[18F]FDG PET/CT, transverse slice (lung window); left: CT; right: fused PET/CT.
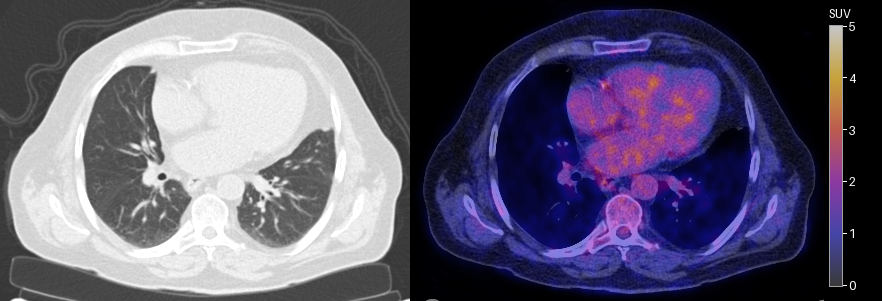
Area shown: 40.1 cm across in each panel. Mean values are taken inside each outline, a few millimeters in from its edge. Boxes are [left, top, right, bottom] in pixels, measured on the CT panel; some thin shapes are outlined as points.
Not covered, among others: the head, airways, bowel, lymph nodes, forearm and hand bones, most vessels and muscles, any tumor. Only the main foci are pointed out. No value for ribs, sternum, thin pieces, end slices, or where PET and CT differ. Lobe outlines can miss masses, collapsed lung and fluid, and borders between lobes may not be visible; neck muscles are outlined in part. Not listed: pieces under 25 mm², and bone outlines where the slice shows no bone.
Chest.
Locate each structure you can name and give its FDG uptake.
On this slice:
- Left lower lobe: [237, 166, 330, 248]; SUVmean about 0.8
- Right lower lobe: [95, 177, 190, 247]; SUVmean about 0.7
- Right middle lobe: [83, 66, 163, 182]; SUVmean about 0.5
- Left upper lobe: [269, 129, 336, 183]; SUVmean about 0.4
- Right upper lobe: [83, 160, 125, 210]
- Myocardium: outline 271,69 297,72 307,88 307,100 299,125 290,139 277,150 257,153 254,148 273,140 291,119 298,99 295,80 288,76 272,77 260,83 236,110 218,111 246,81; SUVmean about 1.5
- Left atrium: [177, 128, 253, 174]; SUVmean about 2.1
- Right atrium: [151, 81, 205, 133]; SUVmean about 1.9
- Left ventricle: [217, 77, 297, 147]; SUVmean about 2.0
- Right ventricle: [191, 60, 271, 110]; SUVmean about 1.9
- Aorta: [217, 174, 243, 199]; SUVmean about 2.0
- Left deep back muscles: [215, 249, 259, 270]; SUVmean about 1.0
- Right deep back muscles: [164, 248, 205, 268]; SUVmean about 1.0
- Left scapula: [332, 196, 363, 235]
- Right scapula: [50, 196, 87, 233]
- Sternum: [179, 38, 234, 53]
- Vertebrae (parts of two levels): [175, 194, 240, 253] and [204, 246, 214, 254]; SUVmean about 1.9
- Right ribs: [91, 61, 122, 96] and [75, 124, 82, 157] and [78, 180, 97, 228] and outline 189,221 191,230 167,253 157,256 132,254 162,245
- Left ribs: [331, 95, 339, 131] and [335, 151, 344, 182] and outline 331,206 331,208 330,209 330,214 328,215 328,219 325,221 324,227 320,229 319,233 318,233 316,235 316,236 315,236 313,238 313,239 312,239 310,241 310,242 309,242 308,244 302,249 302,250 298,251 297,253 294,253 293,254 286,254 290,254 291,252 297,247 298,243 299,243 300,241 302,240 303,238 304,238 306,236 306,235 307,235 309,233 309,232 310,232 312,230 312,229 313,229 315,227 315,226 317,225 318,221 319,221 321,219 321,218 325,216 326,212 327,212 329,210 329,208 330,208